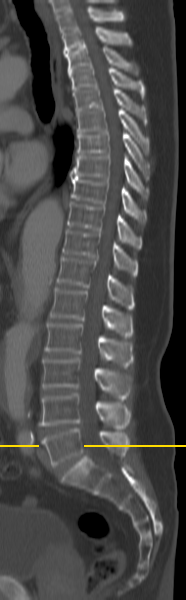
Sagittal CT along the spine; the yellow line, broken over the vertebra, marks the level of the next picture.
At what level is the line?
The line runs through the body of L5.
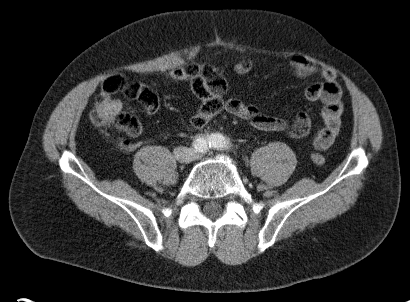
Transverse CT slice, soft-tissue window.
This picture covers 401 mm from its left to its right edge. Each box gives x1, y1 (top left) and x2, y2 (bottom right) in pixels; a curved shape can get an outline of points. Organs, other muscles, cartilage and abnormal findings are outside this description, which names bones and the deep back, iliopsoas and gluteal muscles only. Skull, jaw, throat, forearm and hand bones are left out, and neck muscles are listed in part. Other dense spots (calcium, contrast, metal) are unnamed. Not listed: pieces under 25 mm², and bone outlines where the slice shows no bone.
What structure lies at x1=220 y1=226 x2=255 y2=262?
Left deep back muscles.
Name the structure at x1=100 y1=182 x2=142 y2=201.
Right iliacus.
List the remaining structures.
Left iliacus: outline 337,166 339,168 332,178 316,190 297,194 292,198 279,198 282,192 300,180 322,179
Left gluteus medius: outline 351,175 358,175 361,179 361,187 352,205 329,221 296,235 282,236 280,232 291,215 329,194
Left psoas: x1=249 y1=143 x2=293 y2=184
Right gluteus medius: outline 63,174 71,175 94,194 124,211 138,228 138,236 134,238 118,225 86,213 63,187
Right deep back muscles: x1=166 y1=223 x2=205 y2=262
Right psoas: x1=136 y1=146 x2=176 y2=184
Left ilium: outline 359,146 367,164 358,173 342,179 291,211 272,244 260,251 259,232 265,225 269,209 276,203 302,199 324,189 340,173 353,149
Right ilium: outline 63,151 75,155 82,170 109,194 138,203 152,212 161,234 161,250 146,244 139,226 124,208 60,167
Sacrum: x1=253 y1=203 x2=264 y2=213 and x1=162 y1=208 x2=172 y2=216
L5 vertebra: x1=177 y1=159 x2=250 y2=202 and outline 194,208 213,223 224,217 228,208 242,224 225,222 219,225 215,242 209,245 209,229 204,224 183,227